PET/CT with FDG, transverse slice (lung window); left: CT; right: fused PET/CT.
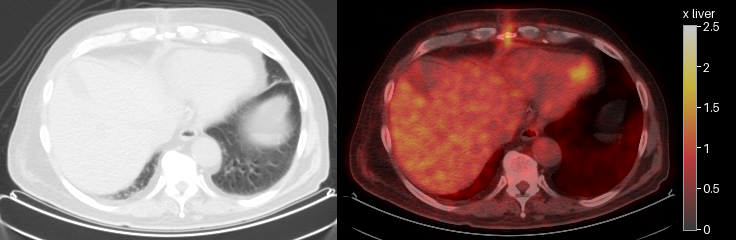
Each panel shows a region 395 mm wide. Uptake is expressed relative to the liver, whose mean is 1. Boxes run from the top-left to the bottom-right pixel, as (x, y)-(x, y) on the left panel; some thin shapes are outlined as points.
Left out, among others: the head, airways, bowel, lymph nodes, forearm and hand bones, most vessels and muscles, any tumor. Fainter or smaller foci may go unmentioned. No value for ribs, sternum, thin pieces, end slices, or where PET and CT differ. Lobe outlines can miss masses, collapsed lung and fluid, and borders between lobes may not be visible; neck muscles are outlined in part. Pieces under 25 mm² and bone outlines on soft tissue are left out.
Level of the lung bases and upper abdomen.
| Structure | Location | Uptake |
|---|---|---|
| gallbladder | (64, 66)-(86, 97) | mean uptake 0.8 times the liver's |
| liver | (49, 61)-(158, 193) | mean uptake on this slice 1.0 times the whole liver's mean |
| left lower lobe | (205, 81)-(300, 196) | mean uptake 0.4 times the liver's |
| right lower lobe | outline (154, 153) (159, 153) (157, 165) (145, 188) (135, 196) (112, 199) (110, 194) (130, 185) | - |
| left upper lobe | (263, 54)-(290, 88) | - |
| myocardium | (191, 56)-(254, 119) | mean uptake 0.7 times the liver's |
| left ventricle | (222, 64)-(245, 90) | - |
| right ventricle | (163, 49)-(230, 100) | mean uptake 0.8 times the liver's |
| aorta | (192, 138)-(219, 166) | mean uptake 0.6 times the liver's |
| inferior vena cava | (153, 116)-(177, 143) | mean uptake 0.8 times the liver's |
| left deep back muscles | (186, 198)-(228, 215) | mean uptake 0.4 times the liver's |
| right deep back muscles | (134, 198)-(177, 214) | mean uptake 0.5 times the liver's |
| sternum | (160, 33)-(174, 37) | - |
| vertebrae (parts of two levels) | (163, 152)-(197, 193) and (175, 197)-(186, 209) | - |
| right ribs | (70, 47)-(84, 60) and (44, 81)-(52, 102) and (40, 127)-(49, 151) and (156, 176)-(165, 190) and outline (63, 181) (66, 181) (95, 203) (114, 208) (112, 210) (103, 210) (84, 202) (75, 196) (65, 186) | - |
| left ribs | (255, 40)-(280, 59) and (295, 81)-(306, 109) and (297, 131)-(305, 156) and (197, 176)-(207, 190) and (238, 192)-(275, 206) | - |